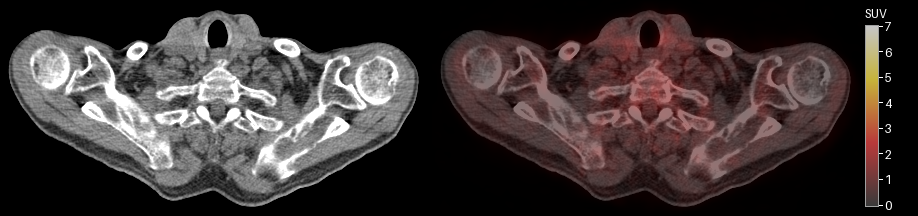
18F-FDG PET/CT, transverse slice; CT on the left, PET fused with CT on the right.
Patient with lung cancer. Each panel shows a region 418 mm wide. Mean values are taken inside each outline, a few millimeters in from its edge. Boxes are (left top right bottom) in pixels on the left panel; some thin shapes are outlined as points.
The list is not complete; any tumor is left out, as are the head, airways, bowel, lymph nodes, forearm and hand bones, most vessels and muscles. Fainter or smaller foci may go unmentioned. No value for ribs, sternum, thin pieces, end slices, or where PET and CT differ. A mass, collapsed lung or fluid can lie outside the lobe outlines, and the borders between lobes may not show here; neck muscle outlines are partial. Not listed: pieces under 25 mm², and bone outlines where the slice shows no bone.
Lower neck and top of the chest.
| Structure | Location | Uptake |
|---|---|---|
| left thyroid lobe | (231 33 244 55) | - |
| right thyroid lobe | (194 35 205 61) | - |
| left deep back muscles | (221 128 248 157) | SUVmean about 0.7 |
| right deep back muscles | (183 125 211 158) | SUVmean about 0.6 |
| left clavicle | (273 39 299 57) | SUVmean about 0.6 |
| right clavicle | (127 42 147 60) | - |
| left humerus | (354 55 399 105) | SUVmean about 0.3 |
| right humerus | (29 45 71 90) | SUVmean about 0.4 |
| left scapula | outline 338,56 349,61 339,71 339,80 354,86 365,108 330,105 326,115 316,119 316,124 302,124 276,141 271,146 275,160 312,147 332,116 340,116 348,124 344,132 316,143 312,153 308,151 297,158 291,165 293,172 283,181 279,180 281,174 272,163 263,163 255,176 253,167 262,147 316,107 317,91 327,63 | SUVmean about 0.6 |
| right scapula | outline 85,46 94,47 105,59 118,93 133,97 138,105 145,105 147,118 136,119 148,120 148,124 141,125 157,126 157,135 166,135 168,148 173,153 171,164 166,164 166,157 161,155 153,165 148,156 119,131 82,111 86,101 102,100 102,87 65,94 73,72 84,70 88,65 | SUVmean about 0.6 |
| vertebrae (parts of three levels) | (203 62 234 81) and (198 84 237 103) and (197 107 208 114) and (227 108 256 132) and (180 112 199 126) and (200 113 214 124) and (218 115 232 126) | SUVmean about 1.2 |
| right ribs | (157 83 201 99) and (156 110 185 123) | - |
| left ribs | outline 236,81 243,87 257,91 263,90 273,96 275,102 269,104 259,97 244,93 237,95 and (246 111 281 130) | - |